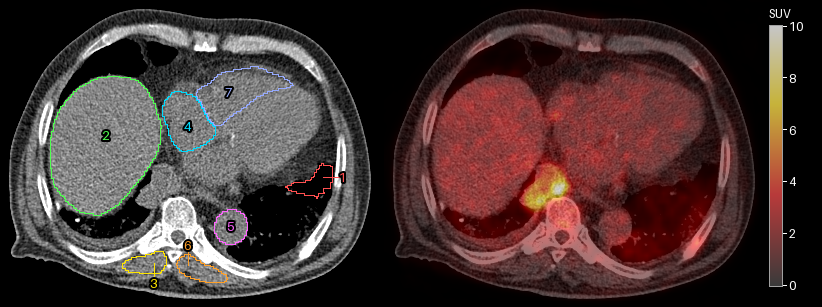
FDG PET/CT, axial slice; CT on the left, PET fused with CT on the right.
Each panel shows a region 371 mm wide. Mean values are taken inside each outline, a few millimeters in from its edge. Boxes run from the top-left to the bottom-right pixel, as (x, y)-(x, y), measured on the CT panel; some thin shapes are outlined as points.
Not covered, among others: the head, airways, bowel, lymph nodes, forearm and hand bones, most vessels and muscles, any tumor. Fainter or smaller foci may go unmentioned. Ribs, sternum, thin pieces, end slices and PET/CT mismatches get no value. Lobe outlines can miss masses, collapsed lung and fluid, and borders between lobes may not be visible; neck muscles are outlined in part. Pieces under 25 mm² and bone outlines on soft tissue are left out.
Level of the lung bases and upper abdomen.
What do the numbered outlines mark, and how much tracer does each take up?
1: left upper lobe
2: liver, SUVmean 2.5
3: right deep back muscles, SUVmean 1.0
4: right atrium, SUVmean 2.2, similar to the liver
5: aorta, SUVmean 2.1, below the liver
6: left deep back muscles, SUVmean 1.0
7: right ventricle, SUVmean 1.9, below the liver
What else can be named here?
Right middle lobe: outline (122, 40) (129, 40) (140, 48) (143, 71) (136, 75) (108, 71) (104, 75) (90, 76) (60, 101) (68, 82) (94, 52) and (148, 42)-(175, 64); SUVmean 0.5, well below the liver
Myocardium: outline (291, 86) (309, 92) (317, 102) (320, 111) (317, 131) (283, 167) (263, 178) (247, 178) (245, 169) (269, 162) (301, 135) (310, 122) (310, 105) (298, 96) (277, 99) (246, 124) (233, 128) (224, 138) (221, 126) (257, 97); SUVmean 1.6, below the liver
Left atrium: (184, 143)-(241, 184); SUVmean 2.3, similar to the liver
Left ventricle: (225, 97)-(310, 168); SUVmean 1.9, below the liver
Sternum: (194, 37)-(216, 51)
Vertebrae (parts of two levels): outline (176, 197) (183, 197) (192, 205) (196, 223) (192, 238) (203, 249) (207, 262) (192, 248) (179, 247) (187, 238) (180, 228) (169, 234) (175, 245) (164, 244) (150, 252) (142, 252) (162, 236) (162, 205) and (168, 249)-(181, 261); SUVmean 3.3 outside the focus
Right ribs: (82, 35)-(110, 58) and (39, 105)-(52, 144) and (39, 177)-(52, 219) and outline (157, 223) (160, 226) (157, 236) (139, 251) (113, 261) (87, 261) (70, 247) (87, 253) (112, 253) (138, 242)
Left ribs: (305, 60)-(321, 81) and (334, 140)-(344, 190) and outline (328, 216) (330, 216) (329, 224) (317, 244) (313, 246) (309, 255) (299, 259) (305, 242) (322, 220) and outline (199, 228) (210, 246) (222, 257) (242, 268) (259, 273) (264, 271) (264, 275) (255, 278) (237, 275) (211, 261) (196, 239)
A focus of increased uptake lies in the lower chest or upper abdomen, near the midline, next to the spine, at (139, 164)-(186, 212); peak above SUV 10, the top of the scale. There is a focus of increased uptake in the spine (peak SUV 4.5 in this picture), at (174, 220)-(185, 227).